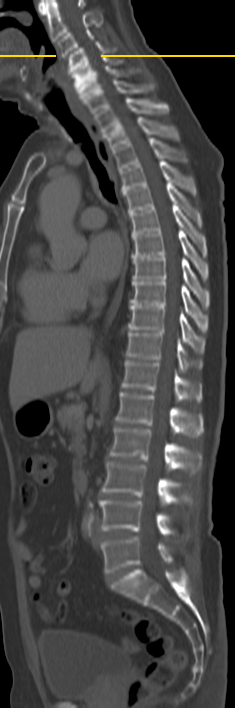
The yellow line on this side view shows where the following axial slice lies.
The slice is at C4.
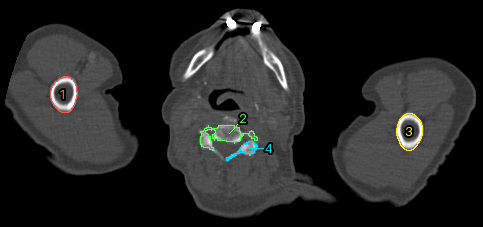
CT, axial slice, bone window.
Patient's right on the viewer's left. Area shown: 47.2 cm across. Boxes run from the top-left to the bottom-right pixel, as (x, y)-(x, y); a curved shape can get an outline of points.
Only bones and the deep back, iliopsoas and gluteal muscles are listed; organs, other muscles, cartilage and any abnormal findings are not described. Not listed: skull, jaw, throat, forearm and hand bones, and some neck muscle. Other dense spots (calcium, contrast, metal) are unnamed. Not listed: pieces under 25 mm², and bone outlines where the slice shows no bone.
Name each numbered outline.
1: right humerus
2: C4 vertebra
3: left humerus
4: C5 vertebra
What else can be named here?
Part of C3: (224, 116)-(236, 121)